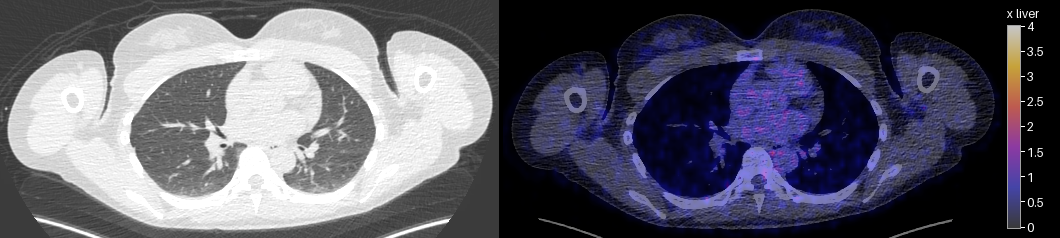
FDG PET/CT, axial view (lung window); left: CT; right: fused PET/CT.
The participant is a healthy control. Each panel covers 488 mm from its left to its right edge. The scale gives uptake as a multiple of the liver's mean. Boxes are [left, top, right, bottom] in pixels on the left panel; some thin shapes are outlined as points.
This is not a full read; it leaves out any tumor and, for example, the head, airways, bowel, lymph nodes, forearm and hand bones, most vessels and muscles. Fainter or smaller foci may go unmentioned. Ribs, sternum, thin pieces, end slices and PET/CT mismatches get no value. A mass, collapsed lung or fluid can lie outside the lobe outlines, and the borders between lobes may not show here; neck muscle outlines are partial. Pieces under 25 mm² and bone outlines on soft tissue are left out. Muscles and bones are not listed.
Chest.
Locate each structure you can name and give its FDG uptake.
[{"structure": "left lower lobe", "location": "[283, 149, 367, 194]", "uptake": "mean uptake 0.4 times the liver's"}, {"structure": "right lower lobe", "location": "[134, 142, 245, 197]", "uptake": "mean uptake 0.3 times the liver's"}, {"structure": "right middle lobe", "location": "[130, 93, 225, 148]", "uptake": "mean uptake 0.3 times the liver's"}, {"structure": "left upper lobe", "location": "[300, 63, 374, 155]", "uptake": "mean uptake 0.3 times the liver's"}, {"structure": "right upper lobe", "location": "[151, 61, 245, 100]", "uptake": "mean uptake 0.2 times the liver's"}, {"structure": "left atrium", "location": "[242, 113, 298, 140]", "uptake": "mean uptake 0.8 times the liver's"}, {"structure": "right atrium", "location": "[225, 74, 246, 112]", "uptake": "mean uptake 0.7 times the liver's"}, {"structure": "right ventricle", "location": "[264, 62, 307, 93]", "uptake": "mean uptake 0.8 times the liver's"}, {"structure": "aorta", "location": "[245, 83, 276, 109] and [271, 149, 294, 171]", "uptake": "mean uptake 0.8 times the liver's"}]